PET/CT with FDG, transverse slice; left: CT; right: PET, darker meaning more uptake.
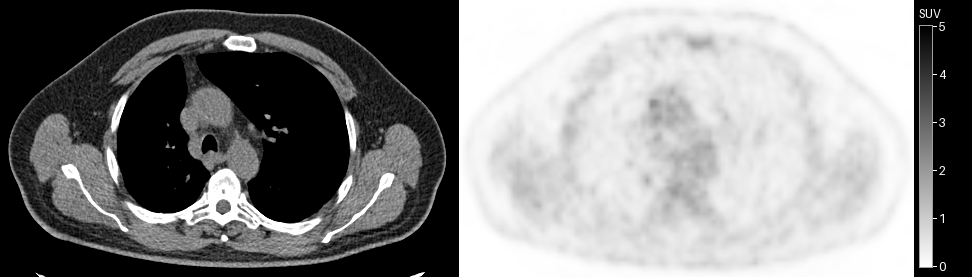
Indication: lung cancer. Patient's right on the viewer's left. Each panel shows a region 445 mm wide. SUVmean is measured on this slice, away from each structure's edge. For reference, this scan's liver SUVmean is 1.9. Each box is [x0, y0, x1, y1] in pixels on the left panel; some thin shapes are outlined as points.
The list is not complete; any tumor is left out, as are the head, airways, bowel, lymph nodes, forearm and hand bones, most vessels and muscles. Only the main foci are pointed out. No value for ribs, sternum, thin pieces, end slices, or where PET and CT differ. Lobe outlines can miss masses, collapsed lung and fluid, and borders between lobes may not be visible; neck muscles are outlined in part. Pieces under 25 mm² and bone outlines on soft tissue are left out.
The slice passes through the chest.
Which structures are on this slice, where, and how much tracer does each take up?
Left lower lobe [248, 162, 341, 221]: SUVmean 0.4, well below the liver. Left upper lobe [198, 52, 348, 179]: SUVmean 0.5, well below the liver. Right upper lobe, [118, 57, 208, 211], SUVmean 0.4, well below the liver. Aorta, [194, 88, 233, 125] and [228, 137, 259, 178], SUVmean 1.4, below the liver. Left deep back muscles [228, 222, 259, 242]: SUVmean 0.6. Right deep back muscles [185, 220, 217, 239]: SUVmean 0.6. Left scapula at outline 386,173 393,175 390,185 378,194 362,214 335,232 327,241 323,241 328,233 347,224 369,203 379,186 381,177. Right scapula: outline 68,164 76,168 92,200 102,210 114,215 126,230 123,230 114,218 103,213 90,202 76,179 65,175 62,167. Sternum at [225, 36, 255, 51]. The vertebrae (parts of two levels) are at [223, 169, 234, 178] and outline 218,171 222,171 217,180 220,183 233,186 234,177 237,180 236,207 248,214 256,227 249,227 241,219 234,218 224,224 211,218 189,224 188,219 194,212 208,207 209,182, SUVmean 1.2. The right ribs are at [111, 97, 125, 131] and [108, 149, 117, 184] and outline 205,193 206,203 203,206 185,218 173,221 146,221 129,207 133,205 157,214 173,214 192,206. Left ribs at [346, 112, 354, 150] and [337, 177, 350, 202] and outline 242,194 252,207 274,222 319,221 301,233 268,227 241,207 239,200.